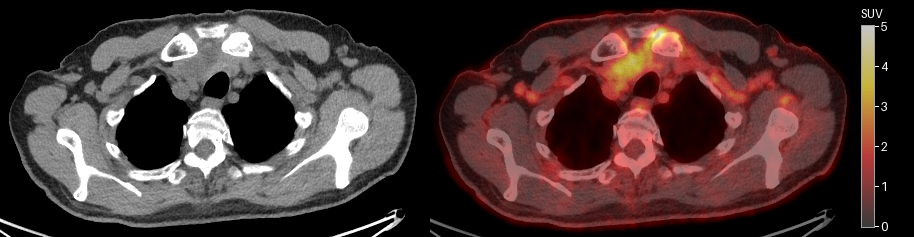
18F-FDG PET/CT, axial view; CT on the left, PET fused with CT on the right.
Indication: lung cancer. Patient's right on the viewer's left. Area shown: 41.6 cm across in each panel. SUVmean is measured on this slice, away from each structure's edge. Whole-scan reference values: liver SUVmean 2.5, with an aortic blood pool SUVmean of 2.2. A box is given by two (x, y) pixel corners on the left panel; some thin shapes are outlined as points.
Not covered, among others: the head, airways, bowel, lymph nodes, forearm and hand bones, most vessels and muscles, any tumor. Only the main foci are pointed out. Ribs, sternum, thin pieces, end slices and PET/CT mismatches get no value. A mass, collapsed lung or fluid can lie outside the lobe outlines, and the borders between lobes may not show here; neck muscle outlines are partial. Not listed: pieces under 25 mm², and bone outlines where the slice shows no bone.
Level of the thoracic inlet.
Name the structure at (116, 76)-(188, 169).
Upper lobe of the right lung, mean SUV 0.4, well below the liver.
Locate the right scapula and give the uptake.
Outline (62, 128) (77, 133) (88, 164) (130, 184) (138, 194) (112, 178) (94, 174) (87, 179) (85, 198) (77, 199) (74, 193) (79, 186) (79, 177) (73, 154) (56, 138); mean SUV 0.7.
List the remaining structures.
Right lobe of the thyroid: (200, 61)-(217, 82)
Left lobe of the thyroid: (216, 58)-(239, 76)
Sternum: (197, 25)-(226, 37)
Right paraspinal muscles: (172, 168)-(201, 196); mean SUV 1.1
Left scapula: outline (351, 107) (366, 115) (368, 125) (363, 134) (348, 144) (352, 160) (349, 178) (347, 184) (340, 187) (336, 184) (336, 162) (331, 155) (324, 154) (298, 166) (322, 147) (334, 132) (340, 113); mean SUV 0.9
Right clavicle: (160, 33)-(196, 61); mean SUV 1.0
Left paraspinal muscles: (210, 164)-(240, 193); mean SUV 0.9
Upper lobe of the left lung: (223, 76)-(295, 162); mean SUV 0.4, well below the liver
Vertebrae (parts of three levels): (188, 108)-(225, 129) and (186, 127)-(229, 177) and (231, 169)-(239, 176) and (170, 170)-(183, 182); mean SUV 1.5
Left ribs: (268, 74)-(290, 97) and (294, 113)-(309, 127) and (224, 129)-(230, 142) and (287, 140)-(302, 154) and (243, 167)-(270, 172)
Left clavicle: (222, 32)-(253, 56); mean SUV 1.7
Right ribs: (134, 75)-(154, 95) and (108, 111)-(123, 126) and (108, 144)-(118, 157) and (130, 161)-(179, 179)
Focal uptake in the lower neck or upper chest, left of the midline, next to the left clavicle and the sternum, at (221, 29)-(234, 42): SUV up to 4.7 here. Focal uptake in the lower neck or upper chest, near the midline, next to the right lobe of the thyroid, at (185, 55)-(211, 73): SUV up to 4.0 here.